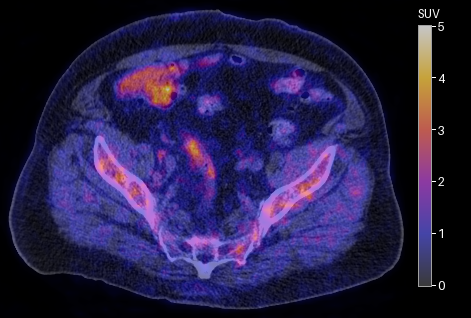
[18F]FDG PET/CT, axial view; fused image.
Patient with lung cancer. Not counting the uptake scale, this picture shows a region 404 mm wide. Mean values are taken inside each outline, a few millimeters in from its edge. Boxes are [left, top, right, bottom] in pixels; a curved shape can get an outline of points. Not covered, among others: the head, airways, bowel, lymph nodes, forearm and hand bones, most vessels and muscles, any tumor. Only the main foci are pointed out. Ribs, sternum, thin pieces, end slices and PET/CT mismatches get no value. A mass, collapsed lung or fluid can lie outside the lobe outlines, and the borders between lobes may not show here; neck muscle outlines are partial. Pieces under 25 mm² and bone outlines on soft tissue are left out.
The slice passes through the pelvis.
Anatomy and uptake:
Left iliac artery: [236, 149, 259, 167]
Right iliac artery: [153, 171, 160, 179]
Left iliac vein: [250, 157, 263, 170]
Right iliac vein: [165, 157, 174, 170]
Left gluteus maximus: [244, 227, 354, 281]; SUVmean about 1.0
Right gluteus maximus: [54, 208, 163, 273]; SUVmean about 0.9
Left gluteus medius: [282, 160, 371, 232]; SUVmean about 1.2
Right gluteus medius: [50, 145, 129, 220]; SUVmean about 1.0
Left gluteus minimus: outline 339,151 349,151 352,161 337,186 312,203 296,209 299,199 317,190 328,178; SUVmean about 1.1
Right gluteus minimus: outline 76,137 86,140 93,167 121,194 123,201 102,192 84,175 74,153 73,140; SUVmean about 0.9
Left iliopsoas: [267, 136, 332, 186]; SUVmean about 1.1
Right iliopsoas: [90, 124, 152, 176]; SUVmean about 1.0
Left ilium: outline 332,145 335,145 334,158 323,183 299,198 259,238 259,216 265,200 279,187 300,176 319,154; SUVmean about 2.1
Right ilium: outline 98,136 106,142 113,156 149,191 155,202 155,230 96,169 93,148; SUVmean about 2.2
Sacrum: outline 161,228 168,236 175,237 172,239 175,246 187,254 191,252 191,245 185,239 193,236 214,237 223,242 217,248 221,256 234,250 238,244 235,241 241,237 255,231 257,238 243,264 225,261 215,266 207,278 201,278 194,264 183,258 174,261 168,258 159,241; SUVmean about 1.4